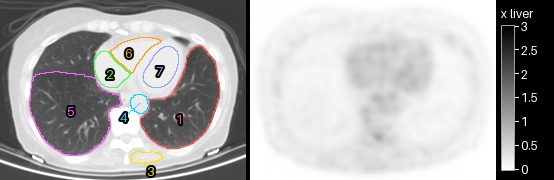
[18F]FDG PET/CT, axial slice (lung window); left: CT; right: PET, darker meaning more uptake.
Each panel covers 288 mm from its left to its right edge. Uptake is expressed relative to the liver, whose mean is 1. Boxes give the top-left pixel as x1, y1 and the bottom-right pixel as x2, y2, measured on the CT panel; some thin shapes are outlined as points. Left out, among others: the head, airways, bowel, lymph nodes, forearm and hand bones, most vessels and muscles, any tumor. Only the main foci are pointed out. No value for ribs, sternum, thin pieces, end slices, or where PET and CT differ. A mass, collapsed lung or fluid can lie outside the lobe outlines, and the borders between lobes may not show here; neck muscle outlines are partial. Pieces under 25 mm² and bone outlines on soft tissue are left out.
Chest.
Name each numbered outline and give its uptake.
1: left lower lobe, mean uptake 0.1 times the liver's
2: right atrium, mean uptake 0.6 times the liver's
3: left deep back muscles, mean uptake 0.4 times the liver's
4: aorta, mean uptake 0.6 times the liver's
5: right lower lobe, mean uptake 0.2 times the liver's
6: right ventricle, mean uptake 0.6 times the liver's
7: left ventricle, mean uptake 0.6 times the liver's
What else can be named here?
Right middle lobe: x1=33 y1=31 x2=110 y2=76; mean uptake 0.1 times the liver's
Left upper lobe: x1=175 y1=37 x2=189 y2=45
Myocardium: outline 162,41 174,42 181,48 184,64 174,87 165,93 153,94 141,87 134,71 145,54
Inferior vena cava: x1=106 y1=85 x2=121 y2=89
Right deep back muscles: x1=94 y1=151 x2=122 y2=165
Vertebrae (parts of two levels): x1=112 y1=109 x2=138 y2=135 and x1=109 y1=140 x2=145 y2=151 and x1=124 y1=154 x2=127 y2=163
Right ribs: x1=42 y1=36 x2=56 y2=45 and x1=29 y1=56 x2=37 y2=69 and x1=25 y1=82 x2=29 y2=98 and x1=30 y1=119 x2=41 y2=141 and x1=65 y1=156 x2=88 y2=162
Left ribs: x1=193 y1=35 x2=203 y2=43 and x1=209 y1=49 x2=218 y2=60 and x1=219 y1=75 x2=223 y2=89 and x1=211 y1=108 x2=219 y2=127 and x1=168 y1=147 x2=190 y2=154